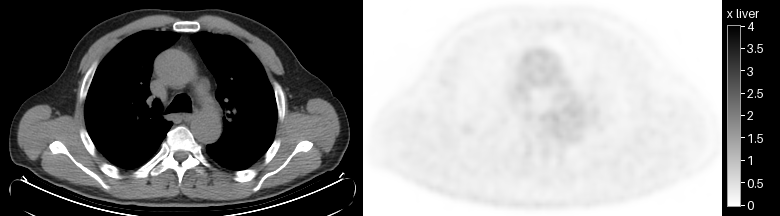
FDG PET/CT, axial view; CT on the left, PET in inverted gray scale on the right.
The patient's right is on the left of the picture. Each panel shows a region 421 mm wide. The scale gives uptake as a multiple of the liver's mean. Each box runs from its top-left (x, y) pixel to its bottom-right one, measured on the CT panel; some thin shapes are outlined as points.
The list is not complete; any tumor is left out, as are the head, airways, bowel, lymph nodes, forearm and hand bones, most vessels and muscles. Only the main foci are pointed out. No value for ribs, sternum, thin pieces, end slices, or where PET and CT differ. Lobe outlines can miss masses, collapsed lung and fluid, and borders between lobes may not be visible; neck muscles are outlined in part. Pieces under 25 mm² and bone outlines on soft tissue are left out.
Chest.
Structures:
- Left lower lobe: (206, 137) to (262, 170); mean uptake 0.3 times the liver's
- Right lower lobe: outline (166, 133) (153, 153) (134, 167) (123, 168) (109, 161) (122, 151); mean uptake 0.3 times the liver's
- Left upper lobe: (191, 32) to (276, 153); mean uptake 0.2 times the liver's
- Right upper lobe: (85, 31) to (177, 159); mean uptake 0.2 times the liver's
- Aorta: (155, 50) to (195, 85) and (191, 110) to (221, 143); mean uptake 0.7 times the liver's
- Left deep back muscles: (184, 170) to (209, 190); mean uptake 0.3 times the liver's
- Right deep back muscles: (150, 170) to (175, 191); mean uptake 0.2 times the liver's
- Left scapula: outline (302, 141) (311, 143) (309, 149) (296, 152) (285, 165) (267, 176) (258, 188) (255, 189) (261, 179) (266, 174) (279, 168)
- Right scapula: outline (55, 141) (62, 143) (78, 163) (98, 176) (107, 186) (104, 186) (82, 169) (67, 154) (54, 153) (50, 145)
- Sternum: (173, 21) to (199, 31)
- Vertebrae (parts of two levels): (167, 127) to (195, 151) and outline (171, 152) (171, 156) (176, 164) (172, 164) (155, 175) (151, 174) (153, 169) (161, 164) and (183, 156) to (195, 165) and (171, 161) to (197, 181)
- Right ribs: (80, 66) to (94, 98) and (81, 132) to (93, 154) and outline (164, 144) (168, 149) (166, 155) (145, 176) (139, 177) (136, 173) (158, 154) and (102, 165) to (119, 177)
- Left ribs: (275, 88) to (283, 118) and (266, 142) to (279, 162) and (193, 146) to (210, 166) and (235, 170) to (254, 181)